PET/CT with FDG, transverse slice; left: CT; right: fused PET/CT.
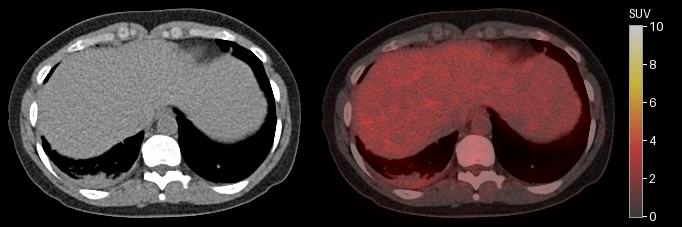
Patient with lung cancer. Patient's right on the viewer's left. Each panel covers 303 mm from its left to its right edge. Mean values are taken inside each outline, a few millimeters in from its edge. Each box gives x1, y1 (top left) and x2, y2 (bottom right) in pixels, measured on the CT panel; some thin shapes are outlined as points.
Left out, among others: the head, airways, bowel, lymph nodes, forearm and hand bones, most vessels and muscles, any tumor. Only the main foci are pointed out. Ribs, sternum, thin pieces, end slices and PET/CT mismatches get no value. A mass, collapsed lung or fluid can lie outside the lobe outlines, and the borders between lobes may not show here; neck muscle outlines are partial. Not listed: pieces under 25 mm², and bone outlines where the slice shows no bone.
Level of the lung bases and upper abdomen.
Outlined structures:
- Liver: x1=38 y1=41 x2=251 y2=157; SUVmean about 2.3
- Left lower lobe: outline 239,48 250,51 261,62 275,104 275,132 267,154 247,177 236,181 212,181 197,174 186,163 180,149 175,110 217,144 238,144 256,135 268,115 268,98 251,65 232,54; SUVmean about 0.5, well below the liver
- Right lower lobe: outline 141,131 138,152 126,170 116,168 109,171 108,167 99,167 97,162 90,167 93,172 88,169 79,172 84,164 75,167 69,164 60,169 43,147 44,139 58,155 87,159 102,155
- Left upper lobe: x1=217 y1=39 x2=241 y2=50
- Spleen: outline 251,82 264,107 258,126 235,140 211,137 205,128 224,127 248,114; SUVmean about 1.8, below the liver
- Aorta: x1=157 y1=115 x2=178 y2=134; SUVmean about 1.5, below the liver
- Inferior vena cava: x1=132 y1=116 x2=148 y2=130
- Left deep back muscles: x1=166 y1=184 x2=213 y2=203; SUVmean about 0.7
- Right deep back muscles: x1=112 y1=182 x2=158 y2=203; SUVmean about 0.7
- Vertebra: x1=143 y1=136 x2=179 y2=166 and x1=145 y1=171 x2=190 y2=187; SUVmean about 2.0
- Right ribs: x1=68 y1=41 x2=82 y2=50 and x1=37 y1=67 x2=48 y2=83 and x1=31 y1=104 x2=36 y2=126 and x1=37 y1=145 x2=57 y2=177 and x1=82 y1=190 x2=107 y2=198
- Left ribs: x1=222 y1=31 x2=233 y2=40 and x1=252 y1=48 x2=265 y2=61 and x1=271 y1=81 x2=279 y2=100 and x1=272 y1=121 x2=281 y2=150 and x1=214 y1=182 x2=245 y2=192